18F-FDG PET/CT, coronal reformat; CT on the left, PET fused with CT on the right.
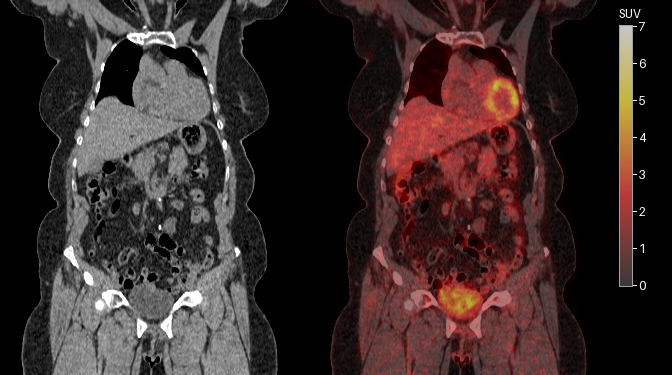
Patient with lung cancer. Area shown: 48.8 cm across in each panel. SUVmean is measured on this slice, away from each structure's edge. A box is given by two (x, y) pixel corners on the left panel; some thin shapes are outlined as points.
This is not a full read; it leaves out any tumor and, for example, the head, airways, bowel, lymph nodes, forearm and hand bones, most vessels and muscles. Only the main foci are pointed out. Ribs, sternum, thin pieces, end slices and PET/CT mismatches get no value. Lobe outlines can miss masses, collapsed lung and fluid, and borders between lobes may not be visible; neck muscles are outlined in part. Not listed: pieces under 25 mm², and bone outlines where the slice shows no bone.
The plane lies in the front part of the trunk.
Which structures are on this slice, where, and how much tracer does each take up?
Outlined structures:
Urinary bladder: (129, 287)-(172, 318); peak SUV 5.4 in this picture
Gallbladder: (87, 157)-(103, 171); SUVmean about 2.4
Liver: (76, 97)-(183, 175); SUVmean about 2.2
Right middle lobe: (96, 75)-(134, 104); SUVmean about 0.7
Left upper lobe: outline (162, 47) (169, 47) (173, 51) (188, 49) (198, 60) (205, 78) (200, 74) (196, 74) (179, 59) (168, 57) (161, 50); SUVmean about 0.5
Right upper lobe: (102, 41)-(141, 78); SUVmean about 0.5
Pancreas: (132, 150)-(153, 179) and (170, 146)-(186, 170); SUVmean about 1.9
Stomach: (177, 122)-(206, 155); SUVmean about 1.4
Myocardium: outline (187, 77) (202, 82) (208, 97) (209, 110) (200, 119) (191, 119) (190, 117) (179, 115) (171, 104) (173, 88) (178, 82); SUVmean about 3.0
Right atrium: (131, 71)-(153, 110); SUVmean about 1.6
Left ventricle: (181, 84)-(204, 115); SUVmean about 2.5
Right ventricle: (150, 67)-(186, 117); SUVmean about 1.6
Aorta: (140, 56)-(164, 83) and (156, 195)-(161, 207); SUVmean about 1.4
Left iliac or femoral artery: (189, 274)-(195, 280)
Right external iliac or femoral artery: (110, 272)-(117, 278)
Left external iliac or femoral vein: (187, 279)-(194, 290)
Right external iliac or femoral vein: (113, 279)-(119, 288)
Portal and splenic vein: (132, 133)-(136, 134)
Pulmonary artery: (165, 60)-(181, 68)
Left iliopsoas: (196, 259)-(228, 329); SUVmean about 1.0
Right iliopsoas: (79, 262)-(111, 290) and (81, 309)-(97, 331); SUVmean about 0.8
Left acetabulum and pubic bone: outline (192, 291) (198, 291) (200, 301) (191, 306) (180, 305) (172, 311) (169, 322) (170, 336) (168, 336) (162, 329) (161, 322) (170, 314) (172, 307) (180, 296) (184, 292); SUVmean about 1.5
Left ilium: (235, 247)-(238, 256)
Right acetabulum and superior pubic ramus: (102, 289)-(128, 306); SUVmean about 1.4
Right ilium: (63, 246)-(76, 265); SUVmean about 1.3
Right pubic bone: (137, 319)-(146, 336)
Right hip bone: (84, 272)-(92, 284)
Right femur: (95, 298)-(105, 310)
Sternum: (142, 32)-(174, 46)
Right ribs: (111, 45)-(115, 51) and (101, 64)-(104, 72) and (95, 82)-(99, 93) and (91, 101)-(94, 110) and (84, 116)-(87, 125) and (76, 137)-(81, 143) and (73, 159)-(75, 166) and (72, 180)-(75, 188)
Left ribs: (192, 51)-(196, 55) and (203, 67)-(205, 74) and (209, 84)-(212, 93) and (213, 103)-(216, 111) and (217, 120)-(221, 128) and (222, 141)-(225, 149) and (225, 167)-(228, 179)
Increased uptake in or close to the urinary bladder lies at (143, 292)-(148, 297), (144, 302)-(154, 312) and (153, 294)-(165, 306); highest among them: peak SUV 5.4 in this picture.